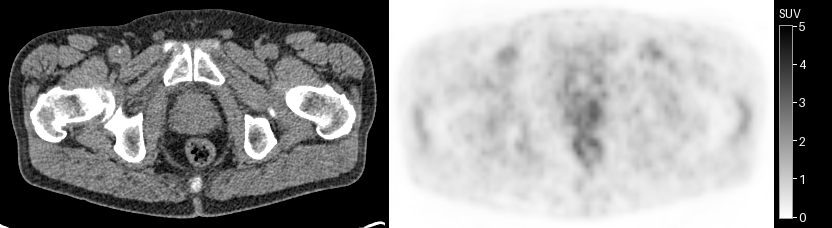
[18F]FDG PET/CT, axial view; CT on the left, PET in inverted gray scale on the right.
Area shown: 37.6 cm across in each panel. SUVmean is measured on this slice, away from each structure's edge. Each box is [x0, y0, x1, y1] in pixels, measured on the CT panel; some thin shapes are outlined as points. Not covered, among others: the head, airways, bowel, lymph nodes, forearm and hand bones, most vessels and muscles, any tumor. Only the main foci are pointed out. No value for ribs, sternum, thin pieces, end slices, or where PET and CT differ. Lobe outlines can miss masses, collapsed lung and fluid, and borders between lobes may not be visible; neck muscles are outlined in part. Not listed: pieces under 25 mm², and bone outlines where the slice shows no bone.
Pelvis.
[{"structure": "left femoral artery", "location": "[268, 46, 277, 55]"}, {"structure": "right femoral artery", "location": "[110, 46, 120, 57]"}, {"structure": "left gluteus maximus", "location": "[211, 143, 355, 197]", "uptake": "SUVmean 0.6"}, {"structure": "right gluteus maximus", "location": "[31, 143, 177, 200]", "uptake": "SUVmean 0.6"}, {"structure": "left iliopsoas", "location": "[278, 56, 314, 80]", "uptake": "SUVmean 0.9"}, {"structure": "right iliopsoas", "location": "[71, 56, 107, 80]", "uptake": "SUVmean 0.8"}, {"structure": "left ischium", "location": "[244, 115, 275, 159]", "uptake": "SUVmean 0.9"}, {"structure": "left pubic bone", "location": "[194, 46, 223, 86]", "uptake": "SUVmean 1.6"}, {"structure": "right ischium", "location": "[107, 113, 144, 162]", "uptake": "SUVmean 1.0"}, {"structure": "right pubic bone", "location": "[164, 43, 190, 86]", "uptake": "SUVmean 1.5"}, {"structure": "coccyx or lowest sacrum", "location": "[191, 176, 200, 189]"}, {"structure": "left femur", "location": "[284, 85, 355, 139]", "uptake": "SUVmean 0.5"}, {"structure": "right femur", "location": "[30, 85, 116, 142]", "uptake": "SUVmean 0.6"}]